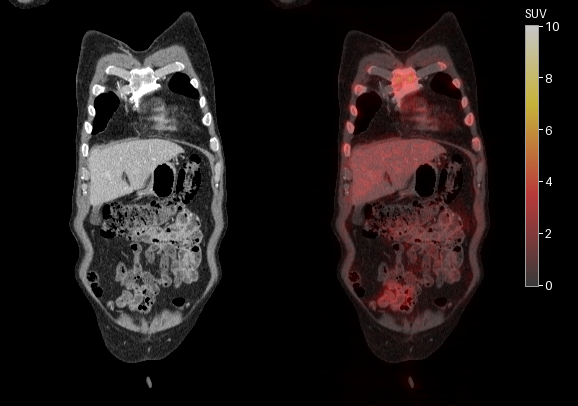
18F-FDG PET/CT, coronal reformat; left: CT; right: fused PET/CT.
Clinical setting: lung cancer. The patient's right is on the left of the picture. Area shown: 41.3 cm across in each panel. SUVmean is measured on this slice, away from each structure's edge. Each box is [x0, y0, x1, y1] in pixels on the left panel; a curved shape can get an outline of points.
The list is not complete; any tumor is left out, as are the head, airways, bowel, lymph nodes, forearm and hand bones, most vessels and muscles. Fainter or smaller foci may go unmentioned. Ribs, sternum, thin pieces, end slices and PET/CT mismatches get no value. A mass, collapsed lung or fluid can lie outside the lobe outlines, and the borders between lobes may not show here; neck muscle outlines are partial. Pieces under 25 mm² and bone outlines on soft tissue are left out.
The plane lies in the front part of the trunk.
Structures:
Gallbladder: [91, 205, 99, 216]
Liver: [88, 138, 183, 204]; SUVmean about 1.8
Right middle lobe: [92, 97, 118, 133]; SUVmean about 0.3, well below the liver
Left upper lobe: [170, 74, 197, 96]
Right upper lobe: [97, 92, 115, 97]
Stomach: [137, 162, 176, 196]; SUVmean about 0.2, well below the liver
Right ventricle: [156, 106, 175, 127]
Sternum: [129, 66, 155, 105]
Right ribs: [92, 85, 101, 93] and [88, 106, 94, 115] and [85, 122, 90, 131] and [82, 144, 87, 155]
Left ribs: [190, 78, 197, 86] and [199, 96, 204, 106] and [202, 113, 209, 124] and [212, 137, 217, 146]
A focus of increased uptake lies in the sternum, at [145, 74, 150, 81]; peak SUV 4.8 in this picture. Focal uptake in the sternum, at [133, 74, 139, 82]: peak SUV 4.4 in this picture.